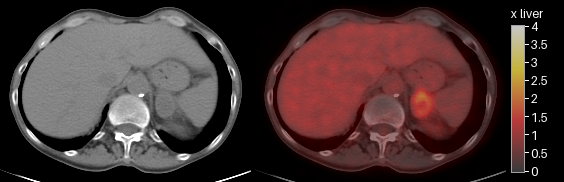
[18F]FDG PET/CT, axial view; CT on the left, PET fused with CT on the right.
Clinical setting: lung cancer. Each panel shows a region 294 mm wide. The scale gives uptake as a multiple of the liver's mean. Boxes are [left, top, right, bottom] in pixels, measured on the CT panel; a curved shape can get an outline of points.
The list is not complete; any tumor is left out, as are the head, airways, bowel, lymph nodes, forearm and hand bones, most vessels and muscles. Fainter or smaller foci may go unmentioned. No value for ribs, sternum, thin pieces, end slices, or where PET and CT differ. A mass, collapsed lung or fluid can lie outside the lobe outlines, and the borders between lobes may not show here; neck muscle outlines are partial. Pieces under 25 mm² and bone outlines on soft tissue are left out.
Lower chest and upper abdomen.
| Structure | Location | Uptake |
|---|---|---|
| liver | [22, 22, 197, 136] | here 1.0 times the whole liver's mean |
| left lower lobe | outline 200,40 205,40 217,50 227,68 231,85 228,115 222,130 208,144 193,152 179,152 171,148 159,133 164,132 180,142 196,140 215,117 219,106 218,67 | - |
| right lower lobe | outline 20,84 19,103 23,116 32,129 41,135 54,140 71,140 88,136 99,129 81,147 51,147 38,138 24,120 18,100 and [101, 107, 106, 124] | - |
| left upper lobe | [196, 34, 204, 39] | - |
| spleen | [156, 78, 217, 124] | mean uptake 0.7 times the liver's |
| stomach | [151, 60, 188, 96] | mean uptake 0.8 times the liver's; within 1 cm of its outline or inside it: peak uptake 2.1 times the liver's mean |
| aorta | [128, 76, 147, 93] | mean uptake 0.8 times the liver's |
| inferior vena cava | [105, 76, 118, 88] | - |
| left deep back muscles | [132, 145, 173, 166] | mean uptake 0.3 times the liver's |
| right deep back muscles | [80, 144, 121, 163] | mean uptake 0.4 times the liver's |
| vertebra | [109, 104, 149, 127] and outline 140,132 144,139 133,140 128,148 128,156 125,157 124,144 121,140 115,138 116,133 121,133 128,137 | - |
| right ribs | [19, 63, 27, 73] and [13, 90, 17, 104] and [27, 128, 39, 142] and [93, 132, 102, 139] and [65, 151, 76, 155] | - |
| left ribs | [212, 41, 221, 49] and [228, 66, 234, 78] and [231, 94, 235, 108] and [151, 132, 161, 141] and [210, 133, 222, 147] and [177, 154, 189, 159] | - |